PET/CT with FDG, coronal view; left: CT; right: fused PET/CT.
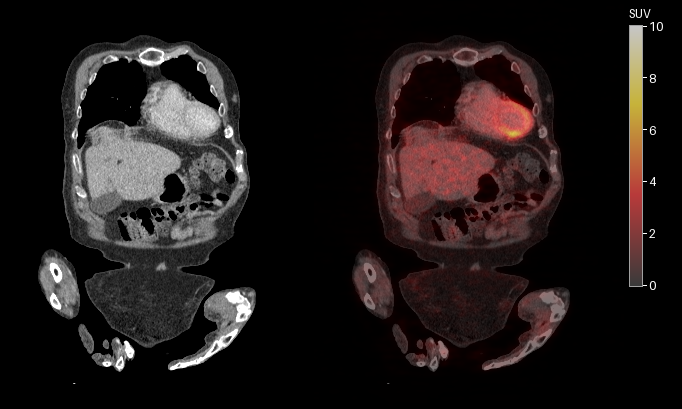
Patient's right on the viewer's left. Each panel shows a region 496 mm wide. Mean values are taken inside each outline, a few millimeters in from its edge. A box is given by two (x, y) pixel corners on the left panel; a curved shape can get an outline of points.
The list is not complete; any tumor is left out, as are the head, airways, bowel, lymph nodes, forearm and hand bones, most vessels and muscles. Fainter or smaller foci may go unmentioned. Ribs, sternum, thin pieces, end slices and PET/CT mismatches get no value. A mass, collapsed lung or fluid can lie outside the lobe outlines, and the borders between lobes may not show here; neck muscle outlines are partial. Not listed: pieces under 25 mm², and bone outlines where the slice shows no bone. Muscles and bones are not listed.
The plane lies in the front part of the trunk.
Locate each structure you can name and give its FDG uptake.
Gallbladder (93, 193)-(121, 212): SUVmean 1.1, below the liver. Liver (85, 126)-(180, 199): SUVmean 2.0. Right lower lobe (77, 104)-(113, 145): SUVmean 0.5, well below the liver. The right middle lobe is at (81, 86)-(145, 125), SUVmean 0.4, well below the liver. The left upper lobe is at (161, 56)-(217, 107), SUVmean 0.5, well below the liver. Right upper lobe (88, 59)-(145, 90): SUVmean 0.3, well below the liver. Stomach, (154, 173)-(188, 202), SUVmean 0.6, well below the liver. Myocardium (182, 100)-(219, 137): SUVmean 4.0, well above the liver. Left ventricle (190, 106)-(212, 130): SUVmean 2.7, above the liver. Right ventricle (147, 84)-(192, 137): SUVmean 2.1, similar to the liver.